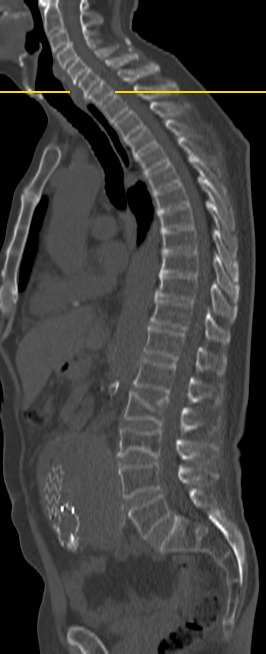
Sagittal CT along the spine; the yellow line, broken over the vertebra, marks the level of the next picture.
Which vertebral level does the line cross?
Level: C7.
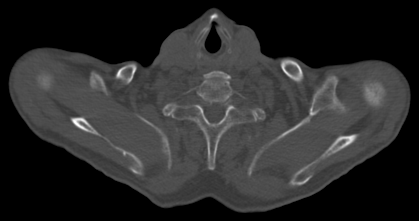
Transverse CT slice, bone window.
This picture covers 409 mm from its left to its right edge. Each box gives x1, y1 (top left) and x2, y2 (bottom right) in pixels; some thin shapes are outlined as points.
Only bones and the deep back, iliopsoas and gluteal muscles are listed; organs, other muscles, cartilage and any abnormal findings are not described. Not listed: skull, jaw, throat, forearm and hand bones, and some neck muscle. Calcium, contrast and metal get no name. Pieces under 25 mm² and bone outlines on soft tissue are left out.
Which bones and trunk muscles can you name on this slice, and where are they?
| Structure | Location |
|---|---|
| part of C6 | x1=209 y1=71 x2=228 y2=76 |
| C7 vertebra | x1=186 y1=74 x2=243 y2=102 |
| part of T1 | outline 188,105 201,106 209,123 218,123 225,116 228,105 252,111 256,120 240,122 223,131 216,145 215,167 208,168 208,141 202,129 195,120 171,116 176,106 |
| left 1st rib | x1=255 y1=109 x2=265 y2=118 |
| right 1st rib | x1=163 y1=105 x2=174 y2=114 |
| left clavicle | x1=280 y1=59 x2=302 y2=83 |
| right clavicle | x1=115 y1=63 x2=136 y2=83 |
| left humerus | x1=358 y1=79 x2=386 y2=111 |
| right humerus | x1=34 y1=67 x2=58 y2=95 |
| left scapula | outline 330,75 337,77 335,94 348,101 355,114 321,110 308,123 267,147 249,176 249,167 261,147 309,115 316,89 and outline 354,134 359,134 354,142 321,160 306,181 289,184 292,175 319,157 337,136 |
| right scapula | outline 73,117 84,117 102,136 136,155 142,161 142,173 134,172 130,168 130,159 104,138 77,127 70,119 and x1=72 y1=71 x2=109 y2=96 and outline 145,119 157,124 159,130 169,133 169,153 173,154 169,168 165,168 168,156 159,149 159,145 163,144 161,135 156,131 151,131 146,126 |
| left deep back muscles | x1=219 y1=129 x2=242 y2=164 |
| right deep back muscles | x1=182 y1=125 x2=204 y2=162 |